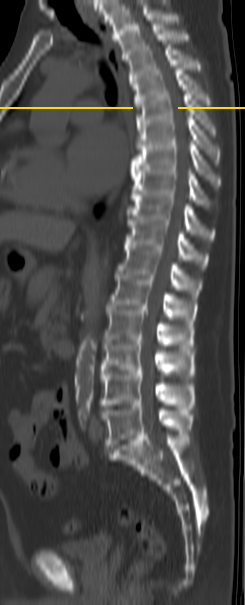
The yellow line on this side view shows where the following axial slice lies.
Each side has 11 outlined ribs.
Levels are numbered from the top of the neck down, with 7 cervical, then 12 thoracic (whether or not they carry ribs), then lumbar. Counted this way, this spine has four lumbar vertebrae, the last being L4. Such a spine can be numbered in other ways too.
The slice is at T5.
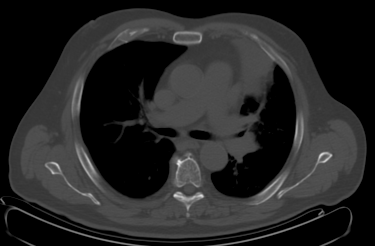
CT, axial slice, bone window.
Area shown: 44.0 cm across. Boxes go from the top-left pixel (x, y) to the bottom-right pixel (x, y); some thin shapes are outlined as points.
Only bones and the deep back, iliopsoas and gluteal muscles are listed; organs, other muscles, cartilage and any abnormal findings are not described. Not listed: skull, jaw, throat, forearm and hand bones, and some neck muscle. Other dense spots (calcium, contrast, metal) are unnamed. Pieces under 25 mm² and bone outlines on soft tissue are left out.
On this slice:
- T5 vertebra: (175, 157) to (200, 186) and (173, 192) to (203, 208)
- Left 3rd rib: (262, 47) to (289, 74)
- Left 4th rib: (294, 115) to (303, 151)
- Left 5th rib: outline (281, 175) (286, 176) (273, 194) (258, 204) (250, 204) (256, 195) (265, 190)
- Right 4th rib: (72, 80) to (82, 118)
- Right 5th rib: outline (76, 147) (82, 149) (97, 175) (99, 188) (83, 167)
- Sternum: (173, 31) to (202, 44)
- Left scapula: outline (325, 151) (331, 154) (325, 162) (319, 163) (307, 177) (295, 186) (280, 196) (277, 195) (279, 191) (294, 185) (304, 178) (313, 169) (319, 154)
- Right scapula: outline (51, 161) (59, 165) (63, 175) (73, 187) (81, 192) (90, 193) (99, 204) (72, 188) (60, 174) (53, 174) (45, 165)
- Left deep back muscles: (192, 201) to (222, 218)
- Right deep back muscles: (153, 200) to (184, 218)